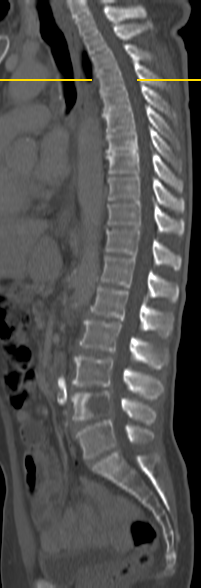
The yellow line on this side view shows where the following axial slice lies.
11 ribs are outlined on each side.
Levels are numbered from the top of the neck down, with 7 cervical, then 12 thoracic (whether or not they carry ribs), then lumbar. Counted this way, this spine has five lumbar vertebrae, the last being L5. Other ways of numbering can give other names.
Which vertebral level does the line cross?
Level: T4.
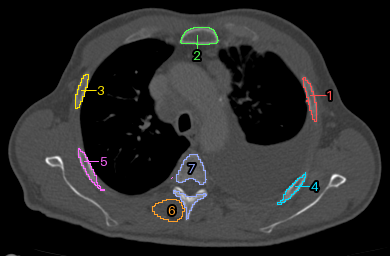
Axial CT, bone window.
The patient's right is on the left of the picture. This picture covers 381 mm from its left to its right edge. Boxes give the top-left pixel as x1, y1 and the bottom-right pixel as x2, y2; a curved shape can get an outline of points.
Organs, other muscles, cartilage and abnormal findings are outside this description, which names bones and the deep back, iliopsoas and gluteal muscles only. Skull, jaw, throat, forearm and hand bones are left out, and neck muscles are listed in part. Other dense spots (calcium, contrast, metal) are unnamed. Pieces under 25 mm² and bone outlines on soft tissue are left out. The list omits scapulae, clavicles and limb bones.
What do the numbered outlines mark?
1: left 3rd rib
2: sternum
3: right 3rd rib
4: left 4th rib
5: right 4th rib
6: right deep back muscles
7: T4 vertebra
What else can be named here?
Part of T5: x1=196 y1=190 x2=205 y2=193 and x1=175 y1=187 x2=182 y2=192
Right 2nd rib: x1=125 y1=35 x2=139 y2=42
Left deep back muscles: x1=194 y1=202 x2=222 y2=224